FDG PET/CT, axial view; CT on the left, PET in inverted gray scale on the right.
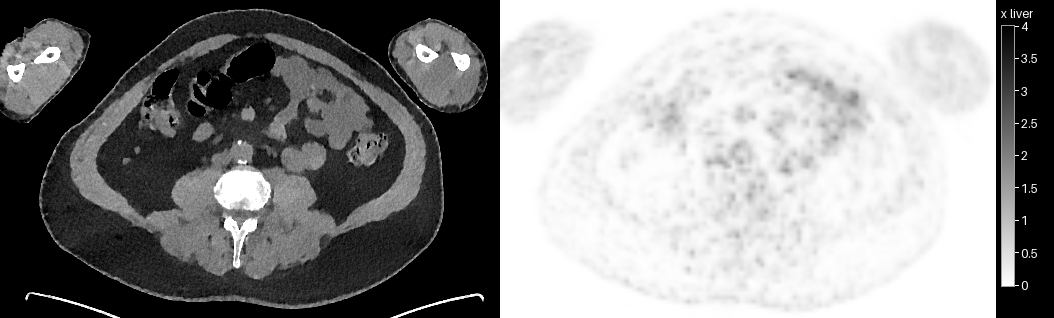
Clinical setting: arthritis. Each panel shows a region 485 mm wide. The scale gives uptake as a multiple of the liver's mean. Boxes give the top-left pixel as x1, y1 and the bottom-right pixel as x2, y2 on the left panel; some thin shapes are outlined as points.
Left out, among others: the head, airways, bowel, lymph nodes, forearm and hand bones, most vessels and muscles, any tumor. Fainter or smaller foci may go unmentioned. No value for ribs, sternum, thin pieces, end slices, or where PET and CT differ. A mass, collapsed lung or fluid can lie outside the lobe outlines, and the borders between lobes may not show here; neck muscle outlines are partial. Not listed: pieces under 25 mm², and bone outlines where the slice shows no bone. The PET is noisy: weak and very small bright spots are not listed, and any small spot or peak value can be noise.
Abdomen.
The aorta is at x1=230 y1=142 x2=252 y2=162, mean uptake 0.7 times the liver's. Inferior vena cava: x1=212 y1=152 x2=229 y2=164. The left deep back muscles are at x1=244 y1=229 x2=314 y2=276, mean uptake 0.3 times the liver's. Right deep back muscles x1=164 y1=226 x2=231 y2=271: mean uptake 0.2 times the liver's. Left psoas x1=271 y1=169 x2=311 y2=217: mean uptake 0.3 times the liver's. The right psoas is at x1=175 y1=170 x2=214 y2=212, mean uptake 0.2 times the liver's. The vertebra is at x1=215 y1=182 x2=269 y2=210 and outline 226,220 234,221 238,229 247,220 255,223 255,230 245,234 241,241 238,267 233,265 233,237 224,228, mean uptake 0.6 times the liver's.